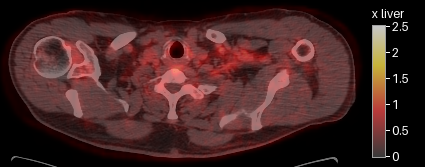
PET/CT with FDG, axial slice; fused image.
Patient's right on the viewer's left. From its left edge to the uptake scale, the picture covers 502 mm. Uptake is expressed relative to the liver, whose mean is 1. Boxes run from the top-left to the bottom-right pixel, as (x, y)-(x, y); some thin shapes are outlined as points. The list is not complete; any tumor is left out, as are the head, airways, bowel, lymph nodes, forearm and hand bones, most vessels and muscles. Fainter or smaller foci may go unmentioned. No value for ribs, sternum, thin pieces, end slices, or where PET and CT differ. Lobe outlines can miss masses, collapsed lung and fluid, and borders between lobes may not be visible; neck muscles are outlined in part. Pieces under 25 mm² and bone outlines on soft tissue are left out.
Lower neck and top of the chest.
Left thyroid lobe: (190, 48)-(195, 57). Right thyroid lobe: (156, 49)-(160, 56). Left deep back muscles (179, 97)-(201, 119): mean uptake 0.4 times the liver's. The right deep back muscles are at (146, 94)-(167, 116), mean uptake 0.3 times the liver's. Left clavicle, (205, 30)-(225, 42), mean uptake 0.3 times the liver's. Right clavicle (111, 32)-(136, 49): mean uptake 0.3 times the liver's. The left humerus is at (292, 39)-(313, 61), mean uptake 0.4 times the liver's. The right humerus is at (34, 36)-(71, 77), mean uptake 0.2 times the liver's. Left scapula, outline (283, 70) (286, 71) (289, 82) (275, 92) (263, 110) (259, 128) (252, 129) (249, 118) (235, 118) (221, 125) (222, 115) (231, 106) (250, 105) (257, 108) (265, 99) (271, 79), mean uptake 0.5 times the liver's. Right scapula (66, 41)-(100, 86) and (66, 90)-(82, 117) and (120, 100)-(129, 110): mean uptake 0.5 times the liver's. Vertebrae (parts of two levels), outline (169, 69) (178, 69) (188, 79) (162, 84) (172, 95) (178, 93) (182, 87) (189, 90) (189, 93) (181, 95) (176, 101) (176, 118) (168, 117) (169, 100) (155, 89) (155, 85) (161, 81) (161, 78) (149, 82) (150, 79) (161, 76) and (183, 85)-(202, 98), mean uptake 0.6 times the liver's. Left rib at (198, 84)-(216, 93).